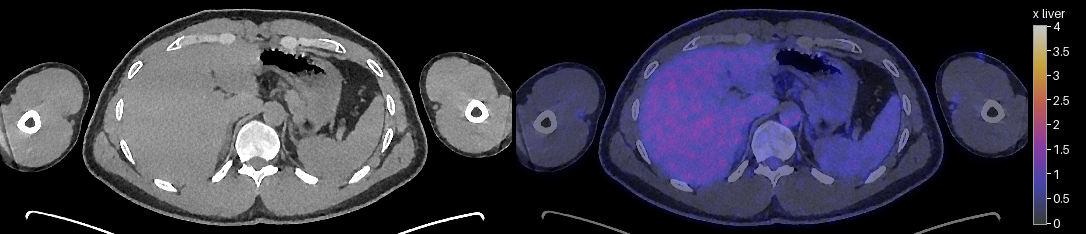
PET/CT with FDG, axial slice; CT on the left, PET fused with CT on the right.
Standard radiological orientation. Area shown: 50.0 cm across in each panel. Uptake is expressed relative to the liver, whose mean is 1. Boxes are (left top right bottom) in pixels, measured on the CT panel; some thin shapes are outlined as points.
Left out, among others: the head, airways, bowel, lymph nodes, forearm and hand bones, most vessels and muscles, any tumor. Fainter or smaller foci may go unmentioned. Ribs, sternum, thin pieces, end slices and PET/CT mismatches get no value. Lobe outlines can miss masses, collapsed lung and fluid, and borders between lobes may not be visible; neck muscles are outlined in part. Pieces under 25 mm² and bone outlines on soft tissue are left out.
Abdomen.
| Structure | Location | Uptake |
|---|---|---|
| left adrenal gland | (290 123 295 140) | - |
| right adrenal gland | (224 122 234 140) | - |
| liver | (124 43 260 182) | mean uptake on this slice 1.0 times the whole liver's mean |
| pancreas | (272 82 309 121) | mean uptake 0.6 times the liver's |
| spleen | (299 94 384 176) | mean uptake 0.8 times the liver's |
| stomach | (253 45 340 122) | mean uptake 0.5 times the liver's |
| aorta | (264 103 284 125) | mean uptake 0.8 times the liver's |
| inferior vena cava | (229 100 254 121) | mean uptake 0.9 times the liver's |
| portal and splenic vein | (210 92 225 101) | - |
| left deep back muscles | (263 173 331 209) | mean uptake 0.2 times the liver's |
| right deep back muscles | (191 177 253 211) | mean uptake 0.2 times the liver's |
| left humerus | (465 100 489 122) | mean uptake 0.1 times the liver's |
| right humerus | (17 111 40 133) | mean uptake 0.1 times the liver's |
| vertebra | (235 122 280 159) and outline 241,168 249,168 256,172 265,168 277,168 277,171 265,176 261,180 260,190 258,190 252,177 248,174 239,173 | mean uptake 0.6 times the liver's |
| right ribs | (167 38 181 49) and (127 61 142 77) and (115 100 122 120) and (121 141 134 163) and (211 164 229 182) and (155 180 176 191) | - |
| left ribs | (329 40 345 52) and (368 60 382 75) and (388 95 394 114) and (381 129 391 151) and (349 166 368 182) and (295 169 319 183) | - |